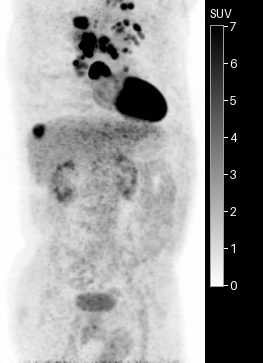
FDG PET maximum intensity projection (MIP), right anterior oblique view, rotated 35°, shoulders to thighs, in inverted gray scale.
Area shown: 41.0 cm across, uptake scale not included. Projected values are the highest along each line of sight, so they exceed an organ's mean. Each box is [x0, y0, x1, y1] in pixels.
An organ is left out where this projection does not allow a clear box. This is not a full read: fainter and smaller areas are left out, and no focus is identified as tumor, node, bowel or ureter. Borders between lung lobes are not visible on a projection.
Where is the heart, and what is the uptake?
At [88, 70, 169, 128]; peak above SUV 7, the top of the scale.
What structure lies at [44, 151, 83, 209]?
Right kidney, peak SUV 5.9 in this picture.
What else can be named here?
Left kidney: [108, 146, 144, 204]; peak SUV 5.3 in this picture
Liver: [27, 113, 155, 192]; projected value about SUV 2.9
Urinary bladder: [74, 292, 118, 315]; peak SUV 4.9 in this picture
Increased uptake in the chest, right of the midline covers [71, 14, 112, 77] (peak above SUV 7, the top of the scale). There is a focus of increased uptake in the chest, near the midline (peak above SUV 7, the top of the scale), at [127, 73, 134, 76]. Focal uptake in the chest, left of the midline, at [107, 42, 119, 60]: peak above SUV 7, the top of the scale. A focus of increased uptake lies in the chest, left of the midline, at [131, 22, 145, 39]; peak above SUV 7, the top of the scale. Focal uptake in the lower neck, left of the midline, at [118, 1, 134, 11]: peak above SUV 7, the top of the scale. There is a focus of increased uptake in the chest, right of the midline (peak above SUV 7, the top of the scale), at [31, 124, 45, 139].